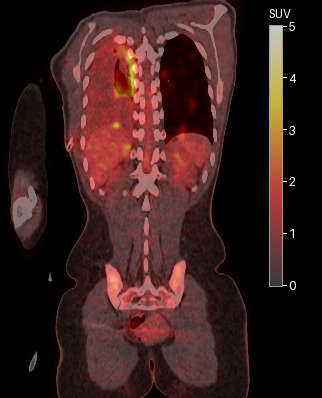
PET/CT with FDG, coronal view; fused image.
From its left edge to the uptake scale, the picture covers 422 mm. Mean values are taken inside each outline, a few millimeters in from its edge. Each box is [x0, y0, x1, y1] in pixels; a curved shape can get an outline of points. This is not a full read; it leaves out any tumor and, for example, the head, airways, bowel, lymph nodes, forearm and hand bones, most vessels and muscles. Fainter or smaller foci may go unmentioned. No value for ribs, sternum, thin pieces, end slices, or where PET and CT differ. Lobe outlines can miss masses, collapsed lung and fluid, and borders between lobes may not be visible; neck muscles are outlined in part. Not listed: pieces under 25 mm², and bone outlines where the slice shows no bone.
The plane lies in the back part of the trunk.
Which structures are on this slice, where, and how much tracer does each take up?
Outlined structures:
Left kidney: [179, 158, 193, 172]
Liver: [87, 130, 125, 183]; SUVmean about 1.8
Left lower lobe: [159, 36, 212, 142]; SUVmean about 0.5
Right lower lobe: [113, 58, 131, 98] and [113, 49, 115, 53]; no mean, as the focus overlaps it
Spleen: [177, 133, 210, 164]; SUVmean about 1.5
Left deep back muscles: [149, 182, 183, 282] and [146, 21, 162, 44]; SUVmean about 0.5
Right deep back muscles: [108, 199, 143, 284] and [124, 24, 140, 46]; SUVmean about 0.5
Left gluteus maximus: [164, 278, 215, 384]; SUVmean about 0.5
Right gluteus maximus: [83, 280, 135, 388]; SUVmean about 0.5
Left ilium: [169, 261, 185, 303]; SUVmean about 1.8
Right ilium: [105, 265, 122, 307]; SUVmean about 1.9
Sacrum: [119, 276, 175, 309]; SUVmean about 1.4
Right humerus: [25, 186, 36, 211]; SUVmean about 0.3
Left scapula: outline 215,6 223,6 223,7 225,8 225,10 223,11 222,14 220,15 219,18 217,19 216,22 213,24 212,26 212,29 211,30 211,33 212,34 212,38 213,39 213,42 214,43 214,46 215,47 215,53 216,54 216,57 217,58 217,65 218,66 218,74 219,75 219,78 222,83 222,93 221,94 221,98 220,99 220,102 217,102 216,100 216,84 218,82 218,71 217,70 217,66 216,65 216,58 215,57 215,51 213,48 213,45 212,44 212,39 210,37 210,34 209,32 207,31 206,29 203,29 202,27 199,27 198,25 191,25 191,23 195,23 196,24 208,24 210,22 210,21 212,20 214,16 214,13 215,12; SUVmean about 0.6
Right scapula: outline 90,23 93,23 94,25 92,31 81,47 79,80 77,82 74,78 73,69 79,61 80,47 83,39 89,31 88,24
Vertebrae (parts of 15 levels): [141, 28, 144, 33] and [143, 36, 146, 42] and [156, 36, 162, 44] and [127, 38, 133, 44] and [135, 43, 153, 52] and [135, 53, 144, 59] and [147, 53, 157, 59] and [151, 66, 153, 74] and [138, 68, 141, 78] and [151, 81, 156, 93] and [137, 83, 143, 95] and [151, 96, 157, 108] and [139, 98, 144, 108] and [138, 113, 144, 123] and [152, 113, 158, 123] and [137, 130, 143, 140] and [154, 130, 159, 140] and [137, 148, 141, 159] and [152, 148, 158, 160] and outline 139,163 143,175 150,175 153,165 156,165 158,172 164,175 159,179 157,177 153,178 152,192 146,185 139,194 138,178 130,175 and [133, 184, 137, 196] and [154, 186, 158, 194] and [123, 190, 126, 194] and [142, 195, 148, 209] and [143, 218, 148, 234] and [143, 240, 147, 252] and [144, 257, 147, 269]; SUVmean about 1.0
Right ribs: [93, 30, 111, 44] and [115, 36, 125, 42] and [127, 49, 133, 57] and [85, 54, 92, 68] and [133, 64, 137, 72] and [83, 77, 87, 89] and [134, 79, 137, 87] and [134, 92, 138, 102] and [83, 98, 86, 108] and [134, 113, 137, 119] and [81, 116, 84, 129] and [133, 130, 136, 138] and [80, 137, 83, 147] and [130, 150, 135, 159] and [83, 158, 86, 170] and [90, 178, 92, 189] and [99, 190, 102, 194]
Left ribs: [177, 24, 192, 33] and [164, 32, 175, 38] and [195, 43, 205, 59] and [157, 47, 162, 55] and [155, 62, 159, 70] and [205, 68, 210, 78] and [155, 77, 158, 87] and [208, 86, 212, 98] and [157, 92, 160, 100] and [211, 105, 215, 117] and [159, 109, 162, 117] and [213, 130, 215, 142] and [160, 131, 165, 138] and [211, 152, 214, 164] and [160, 152, 164, 159] and [202, 171, 206, 181] and [192, 186, 196, 190]
Increased uptake at the edge of the right lower lobe covers [115, 49, 134, 97] (peak SUV 4.4 in this picture).